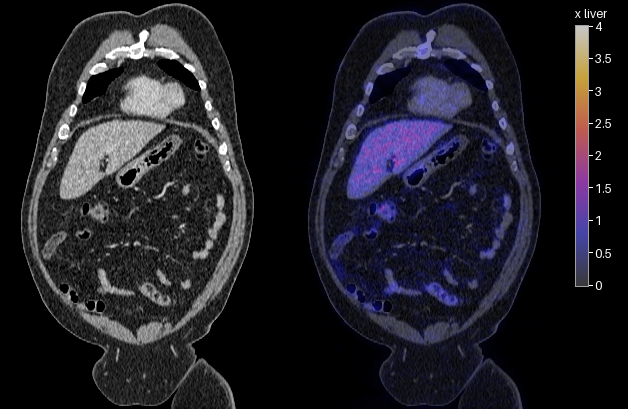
[18F]FDG PET/CT, coronal slice; left: CT; right: fused PET/CT.
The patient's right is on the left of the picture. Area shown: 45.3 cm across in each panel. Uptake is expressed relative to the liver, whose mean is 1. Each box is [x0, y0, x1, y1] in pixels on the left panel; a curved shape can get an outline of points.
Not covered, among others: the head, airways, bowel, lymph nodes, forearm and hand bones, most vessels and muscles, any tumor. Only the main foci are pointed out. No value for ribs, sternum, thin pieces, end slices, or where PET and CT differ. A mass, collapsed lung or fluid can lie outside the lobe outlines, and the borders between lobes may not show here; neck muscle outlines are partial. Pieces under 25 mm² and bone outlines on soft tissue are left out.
The plane lies in the front part of the trunk.
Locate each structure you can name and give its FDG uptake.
The liver is at [60, 120, 164, 198], mean uptake on this slice 1.0 times the whole liver's mean. The right middle lobe is at [82, 81, 109, 102]. The left upper lobe is at [158, 60, 199, 89], mean uptake 0.2 times the liver's. Right upper lobe at [88, 68, 122, 82]. Stomach outline 172,133 179,135 181,142 169,157 149,168 130,187 121,187 116,183 115,176 121,167 146,150 153,148: mean uptake 0.4 times the liver's. Myocardium [159, 83, 184, 110]: mean uptake 0.3 times the liver's. Left ventricle at [170, 94, 178, 102]. The right ventricle is at [121, 73, 170, 119], mean uptake 0.4 times the liver's. The sternum is at [129, 32, 146, 59]. The right ribs are at [90, 68, 93, 74] and [78, 83, 84, 95] and [70, 105, 75, 115] and [60, 126, 66, 128]. Left ribs at [171, 51, 178, 57] and [184, 64, 194, 70] and [198, 81, 205, 89] and [205, 101, 211, 110] and [212, 118, 218, 127] and [220, 143, 226, 153].